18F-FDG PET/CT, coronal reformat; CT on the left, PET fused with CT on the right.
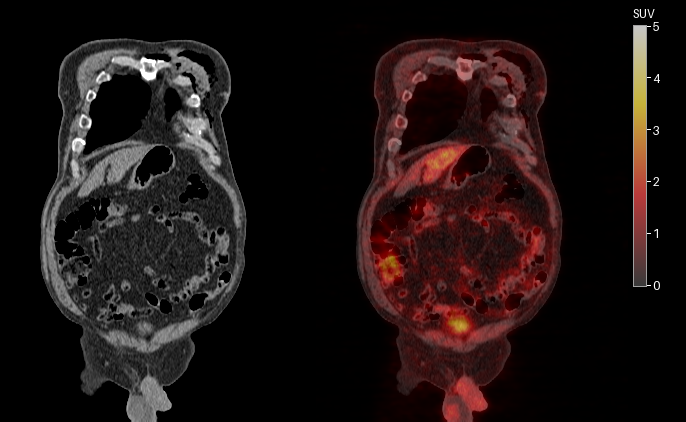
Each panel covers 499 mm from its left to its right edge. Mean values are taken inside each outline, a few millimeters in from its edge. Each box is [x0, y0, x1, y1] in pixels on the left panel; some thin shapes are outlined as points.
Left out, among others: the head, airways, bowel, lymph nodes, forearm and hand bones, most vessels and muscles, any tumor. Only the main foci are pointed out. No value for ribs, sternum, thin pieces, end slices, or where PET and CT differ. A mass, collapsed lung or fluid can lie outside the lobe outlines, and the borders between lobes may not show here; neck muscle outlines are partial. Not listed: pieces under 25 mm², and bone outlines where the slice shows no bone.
The plane lies in the front part of the trunk.
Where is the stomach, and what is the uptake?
At [126, 144, 174, 190]; SUVmean 0.5.
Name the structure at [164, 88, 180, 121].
Left upper lobe.
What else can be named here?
Right middle lobe: [83, 109, 147, 153]; SUVmean 0.2
Liver: outline 138,144 154,145 142,157 133,162 120,179 114,183 106,183 107,174 110,170 110,163 108,162 103,174 104,185 93,188 86,196 77,196 77,191 97,161 115,150 137,146; SUVmean 1.7
Sternum: [138, 58, 157, 80]
Right upper lobe: [90, 75, 150, 113]; SUVmean 0.2
Right ribs: [96, 71, 107, 82] and [86, 90, 93, 100] and [79, 114, 89, 127] and [71, 137, 79, 149]
Left rib: [195, 96, 199, 106]